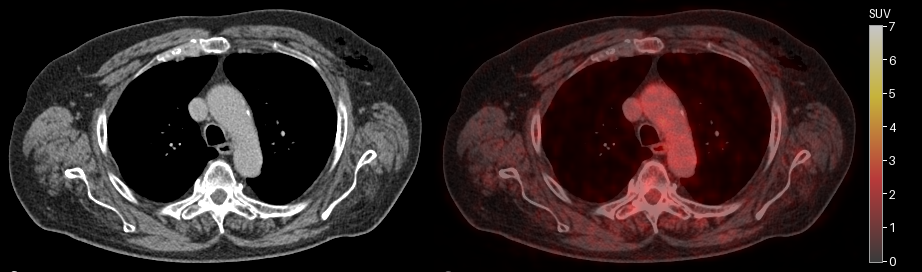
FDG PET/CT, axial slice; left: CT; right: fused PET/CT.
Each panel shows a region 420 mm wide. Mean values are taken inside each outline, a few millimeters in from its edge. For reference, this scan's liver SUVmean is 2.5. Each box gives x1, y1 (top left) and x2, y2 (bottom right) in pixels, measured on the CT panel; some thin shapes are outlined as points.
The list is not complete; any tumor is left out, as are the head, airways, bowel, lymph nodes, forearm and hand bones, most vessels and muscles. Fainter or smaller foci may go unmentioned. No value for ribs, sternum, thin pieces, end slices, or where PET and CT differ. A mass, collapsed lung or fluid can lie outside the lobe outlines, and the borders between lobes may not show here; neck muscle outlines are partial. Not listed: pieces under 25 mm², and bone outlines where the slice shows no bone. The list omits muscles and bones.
Chest.
Structures:
- Left lower lobe: x1=248 y1=170 x2=317 y2=203; SUVmean 0.6, well below the liver
- Left upper lobe: x1=225 y1=54 x2=336 y2=173; SUVmean 0.6, well below the liver
- Right upper lobe: x1=108 y1=57 x2=216 y2=200; SUVmean 0.5, well below the liver
- Aorta: x1=208 y1=86 x2=262 y2=176; SUVmean 2.0, below the liver